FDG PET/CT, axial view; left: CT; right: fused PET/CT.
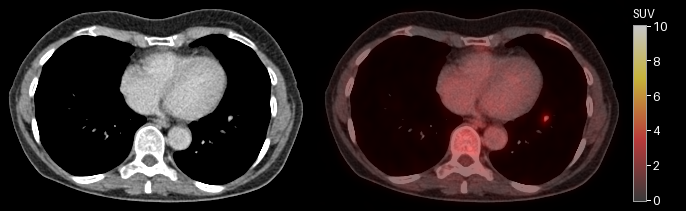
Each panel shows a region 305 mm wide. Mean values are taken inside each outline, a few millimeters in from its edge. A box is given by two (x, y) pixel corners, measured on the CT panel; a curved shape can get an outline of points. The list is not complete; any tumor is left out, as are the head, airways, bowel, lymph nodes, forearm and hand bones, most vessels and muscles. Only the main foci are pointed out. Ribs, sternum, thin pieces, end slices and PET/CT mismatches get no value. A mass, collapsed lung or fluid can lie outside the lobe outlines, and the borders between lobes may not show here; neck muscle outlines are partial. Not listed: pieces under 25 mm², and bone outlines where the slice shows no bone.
Chest.
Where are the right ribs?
At (76, 27)-(95, 35) and (39, 50)-(52, 64) and (30, 79)-(37, 96) and (32, 119)-(38, 142) and (73, 174)-(103, 183).
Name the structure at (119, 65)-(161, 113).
Right atrium, SUVmean 1.8.
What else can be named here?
Vertebrae (parts of two levels): (121, 127)-(177, 179) and (146, 180)-(149, 192); SUVmean 2.9
Left ventricle: (169, 60)-(220, 112); SUVmean 1.7
Myocardium: outline (204, 54) (211, 54) (225, 63) (228, 87) (212, 112) (197, 119) (182, 118) (179, 113) (194, 113) (212, 101) (221, 84) (218, 65) (211, 59) (196, 62) (168, 98) (164, 95) (164, 88) (182, 65); SUVmean 1.3
Right lower lobe: (35, 70)-(145, 175); SUVmean 0.5
Left atrium: (164, 99)-(178, 113)
Sternum: (148, 38)-(173, 45)
Right ventricle: (141, 51)-(197, 90); SUVmean 1.6
Left upper lobe: (192, 34)-(268, 89); SUVmean 0.4
Aorta: (167, 127)-(191, 150); SUVmean 2.0
Left ribs: (230, 34)-(255, 49) and (269, 68)-(275, 84) and (270, 97)-(275, 116) and (253, 139)-(268, 166) and (195, 182)-(221, 190)
Right deep back muscles: (107, 174)-(143, 192); SUVmean 1.0
Right middle lobe: (42, 36)-(132, 86); SUVmean 0.4
Left deep back muscles: (153, 176)-(191, 193); SUVmean 0.9
Left lower lobe: (175, 76)-(269, 184); SUVmean 0.5